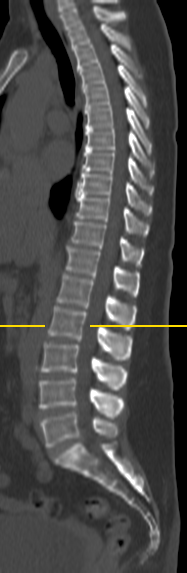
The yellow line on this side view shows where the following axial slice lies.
The slice is at L2.
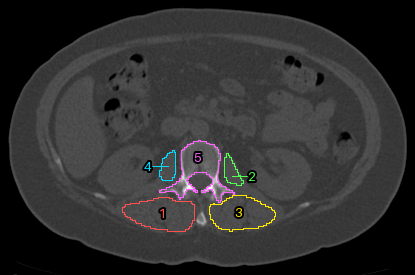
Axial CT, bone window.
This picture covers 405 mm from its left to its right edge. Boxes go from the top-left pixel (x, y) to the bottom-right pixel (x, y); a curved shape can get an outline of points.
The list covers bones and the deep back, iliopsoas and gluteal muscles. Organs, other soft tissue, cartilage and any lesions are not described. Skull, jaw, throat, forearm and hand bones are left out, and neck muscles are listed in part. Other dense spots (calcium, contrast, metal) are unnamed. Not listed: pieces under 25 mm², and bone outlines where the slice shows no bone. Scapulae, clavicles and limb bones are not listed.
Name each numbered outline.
1: right paraspinal muscles
2: left psoas muscle
3: left paraspinal muscles
4: right psoas muscle
5: L2
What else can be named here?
Part of L1: (196, 212) to (206, 225)
Left rib 12: (301, 203) to (309, 206)
Right rib 11: (56, 157) to (61, 169)
Right rib 12: (95, 193) to (104, 197)